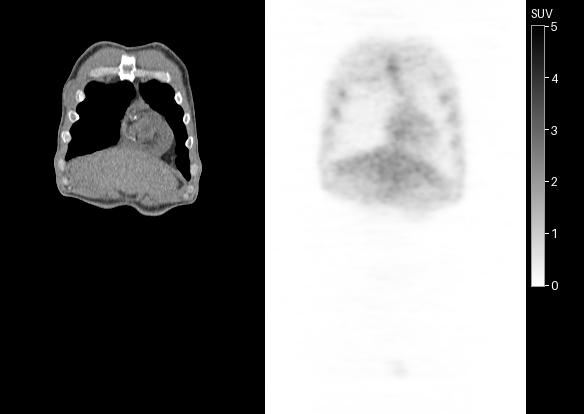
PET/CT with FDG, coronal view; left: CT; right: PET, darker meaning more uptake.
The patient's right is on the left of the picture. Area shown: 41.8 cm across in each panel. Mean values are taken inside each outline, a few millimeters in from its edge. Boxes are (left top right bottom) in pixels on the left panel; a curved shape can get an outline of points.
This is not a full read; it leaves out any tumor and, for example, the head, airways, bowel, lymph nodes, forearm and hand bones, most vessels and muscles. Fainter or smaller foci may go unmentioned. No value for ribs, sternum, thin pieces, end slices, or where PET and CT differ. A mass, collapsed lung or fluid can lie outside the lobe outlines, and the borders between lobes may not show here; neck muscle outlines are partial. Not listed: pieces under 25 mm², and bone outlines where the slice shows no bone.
The plane lies in the front part of the trunk.
Liver, (72 148 176 194), SUVmean about 1.7. Left lower lobe: (185 174 188 177). Right lower lobe at (65 155 72 158). Right middle lobe, (66 101 127 154), SUVmean about 0.3. The left upper lobe is at outline 153,81 158,84 166,84 173,90 173,102 182,111 181,121 185,129 183,143 187,150 188,165 188,173 184,175 175,162 177,156 175,151 176,139 172,127 169,125 165,115 153,110 146,102 139,89 147,82, SUVmean about 0.4. Right upper lobe, (78 82 133 108), SUVmean about 0.4. Right ventricle at (133 116 163 138). Sternum at (119 56 135 81). The right ribs are at (76 92 82 100) and (69 112 77 119). Left ribs: (167 73 169 80) and (174 94 180 104) and (183 114 188 123) and (185 137 192 145).